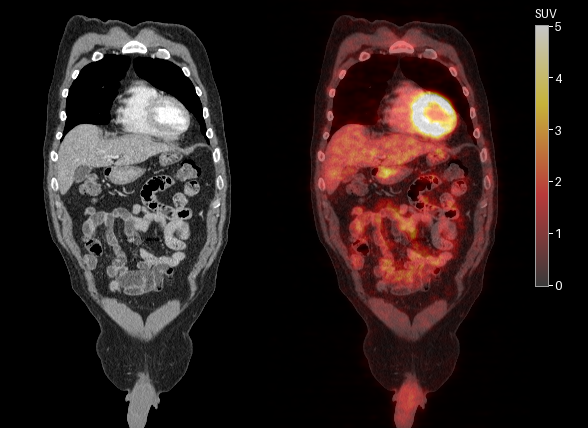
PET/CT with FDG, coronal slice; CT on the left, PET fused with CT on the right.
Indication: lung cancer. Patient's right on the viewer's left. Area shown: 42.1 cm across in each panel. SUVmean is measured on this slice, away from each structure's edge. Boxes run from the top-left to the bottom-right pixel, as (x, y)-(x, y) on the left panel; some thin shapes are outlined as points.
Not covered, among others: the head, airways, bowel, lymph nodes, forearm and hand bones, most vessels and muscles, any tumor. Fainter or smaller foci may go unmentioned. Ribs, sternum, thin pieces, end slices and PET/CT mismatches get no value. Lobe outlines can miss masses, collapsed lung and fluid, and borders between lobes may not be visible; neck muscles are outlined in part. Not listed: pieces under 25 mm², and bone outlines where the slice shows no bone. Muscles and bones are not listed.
The plane lies in the front part of the trunk.
Anatomy and uptake:
Gallbladder: (73, 165)-(91, 182); SUVmean 1.9, similar to the liver
Liver: (57, 124)-(172, 194); SUVmean 2.0
Right middle lobe: (63, 89)-(115, 133); SUVmean 0.5, well below the liver
Left upper lobe: outline (137, 57) (163, 59) (180, 67) (180, 70) (194, 87) (195, 94) (199, 97) (205, 133) (200, 130) (200, 122) (195, 114) (187, 108) (178, 96) (153, 85) (137, 73) (132, 63); SUVmean 0.3, well below the liver
Right upper lobe: (69, 54)-(128, 91); SUVmean 0.3, well below the liver
Stomach: (107, 166)-(143, 184) and (159, 150)-(181, 165); SUVmean 2.1, similar to the liver
Myocardium: (149, 94)-(190, 135); above SUV 5, the top of the scale
Left ventricle: (158, 101)-(185, 128); SUVmean 2.8, above the liver
Right ventricle: (117, 81)-(175, 140); SUVmean 2.0, similar to the liver
Portal and splenic vein: (110, 155)-(117, 158)